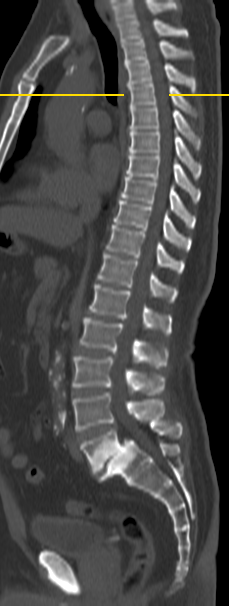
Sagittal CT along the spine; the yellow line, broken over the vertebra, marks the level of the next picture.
The slice is at T5.
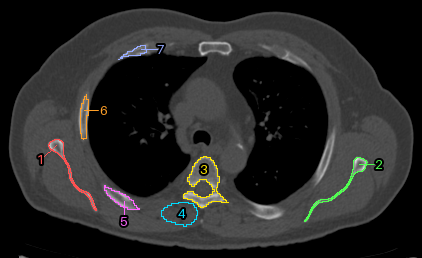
Transverse CT slice, bone window.
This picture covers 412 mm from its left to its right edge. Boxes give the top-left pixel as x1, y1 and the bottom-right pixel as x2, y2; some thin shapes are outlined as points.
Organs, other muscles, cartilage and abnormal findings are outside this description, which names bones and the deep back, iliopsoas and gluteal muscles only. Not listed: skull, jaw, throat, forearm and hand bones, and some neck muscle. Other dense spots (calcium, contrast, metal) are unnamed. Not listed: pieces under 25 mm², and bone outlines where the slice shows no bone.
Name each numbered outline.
1: right scapula
2: left scapula
3: T5
4: right paraspinal muscles
5: right rib 5
6: right rib 4
7: right rib 3
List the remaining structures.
Left rib 3: x1=282 y1=51 x2=311 y2=70
Left rib 4: outline 332,131 334,131 334,136 330,158 323,175 314,186 315,173
Left rib 5: x1=247 y1=200 x2=282 y2=218
Left paraspinal muscles: x1=206 y1=205 x2=239 y2=229